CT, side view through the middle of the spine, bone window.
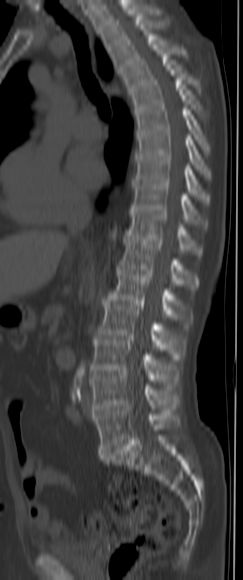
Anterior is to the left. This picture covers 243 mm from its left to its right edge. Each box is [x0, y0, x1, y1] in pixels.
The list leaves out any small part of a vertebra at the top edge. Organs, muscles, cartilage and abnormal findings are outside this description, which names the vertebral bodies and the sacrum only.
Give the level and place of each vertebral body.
Vertebral bodies, top to bottom:
T1: [81, 0, 99, 10] (only partly shown)
T2: [92, 9, 113, 29]
T3: [102, 25, 123, 45]
T4: [112, 45, 136, 69]
T5: [122, 64, 153, 89]
T6: [131, 85, 162, 109]
T7: [136, 110, 168, 134]
T8: [137, 134, 170, 159]
T9: [137, 160, 169, 184]
T10: [134, 185, 167, 209]
T11: [130, 215, 165, 239]
T12: [121, 240, 159, 269]
L1: [113, 270, 149, 299]
L2: [100, 300, 143, 334]
L3: [93, 340, 130, 374]
L4: [92, 375, 126, 409]
L5: [97, 410, 130, 446]
Sacrum and coccyx: [107, 435, 203, 564]